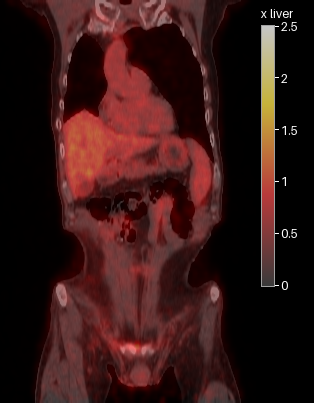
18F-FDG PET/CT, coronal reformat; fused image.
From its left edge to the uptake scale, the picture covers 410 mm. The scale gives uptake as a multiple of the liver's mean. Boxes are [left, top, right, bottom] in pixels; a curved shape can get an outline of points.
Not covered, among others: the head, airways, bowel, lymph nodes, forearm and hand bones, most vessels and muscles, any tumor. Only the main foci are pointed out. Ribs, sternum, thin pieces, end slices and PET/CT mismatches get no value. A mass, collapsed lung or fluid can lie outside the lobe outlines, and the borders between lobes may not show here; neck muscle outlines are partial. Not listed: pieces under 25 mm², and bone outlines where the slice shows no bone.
The plane lies in the front part of the trunk.
[{"structure": "gallbladder", "location": "[75, 181, 93, 196]", "uptake": "mean uptake 0.7 times the liver's"}, {"structure": "liver", "location": "[63, 112, 159, 193]", "uptake": "mean uptake on this slice 1.0 times the whole liver's mean"}, {"structure": "left lower lobe", "location": "outline 201,125 206,128 213,158 208,155 208,150 197,140 196,136 184,136 190,128 200,128"}, {"structure": "right lower lobe", "location": "[64, 103, 79, 111] and [86, 106, 93, 111]"}, {"structure": "right middle lobe", "location": "[64, 84, 106, 115] and [64, 109, 76, 118]", "uptake": "mean uptake 0.1 times the liver's"}, {"structure": "left upper lobe", "location": "[125, 25, 204, 136]", "uptake": "mean uptake 0.2 times the liver's"}, {"structure": "right upper lobe", "location": "[67, 37, 106, 96]", "uptake": "mean uptake 0.1 times the liver's"}, {"structure": "pancreas", "location": "[125, 166, 166, 180]", "uptake": "mean uptake 0.5 times the liver's"}, {"structure": "spleen", "location": "[187, 141, 210, 202]", "uptake": "mean uptake 0.8 times the liver's"}, {"structure": "stomach", "location": "[158, 137, 188, 171] and [98, 159, 143, 183]", "uptake": "mean uptake 0.6 times the liver's"}, {"structure": "left thyroid lobe", "location": "[127, 0, 141, 15]"}, {"structure": "right thyroid lobe", "location": "[110, 0, 126, 11]"}, {"structure": "myocardium", "location": "[135, 94, 175, 133]", "uptake": "mean uptake 0.7 times the liver's"}, {"structure": "right atrium", "location": "[98, 87, 118, 121]", "uptake": "mean uptake 0.6 times the liver's"}, {"structure": "left ventricle", "location": "[145, 100, 170, 130]", "uptake": "mean uptake 0.6 times the liver's"}, {"structure": "right ventricle", "location": "[110, 100, 148, 133]", "uptake": "mean uptake 0.7 times the liver's"}, {"structure": "aorta", "location": "[104, 41, 132, 96]", "uptake": "mean uptake 0.7 times the liver's"}, {"structure": "portal and splenic vein", "location": "[108, 153, 113, 158]"}, {"structure": "main pulmonary artery", "location": "[130, 69, 150, 96]", "uptake": "mean uptake 0.7 times the liver's"}, {"structure": "left iliopsoas", "location": "[202, 309, 207, 324]"}, {"structure": "right iliopsoas", "location": "[67, 306, 81, 340]"}, {"structure": "left ilium", "location": "[211, 287, 218, 299]"}, {"structure": "left pubic bone near the pubic tubercle", "location": "[141, 347, 151, 355]"}, {"structure": "right ilium", "location": "[56, 284, 66, 305]"}, {"structure": "right pubic bone near the pubic tubercle", "location": "[121, 344, 135, 355]"}, {"structure": "left clavicle", "location": "[140, 0, 164, 27]", "uptake": "mean uptake 0.4 times the liver's"}, {"structure": "right clavicle", "location": "[95, 0, 119, 27]", "uptake": "mean uptake 0.4 times the liver's"}, {"structure": "right ribs", "location": "[77, 34, 81, 40] and [68, 53, 70, 61] and [64, 75, 66, 86] and [60, 100, 63, 108] and [56, 119, 60, 130] and [60, 144, 63, 158] and [63, 181, 65, 186]"}, {"structure": "left ribs", "location": "[159, 12, 170, 24] and [180, 28, 183, 36] and [192, 50, 195, 55] and [200, 66, 204, 74] and [203, 91, 207, 99] and [206, 109, 208, 124] and [210, 134, 213, 146] and [214, 166, 218, 174]"}]